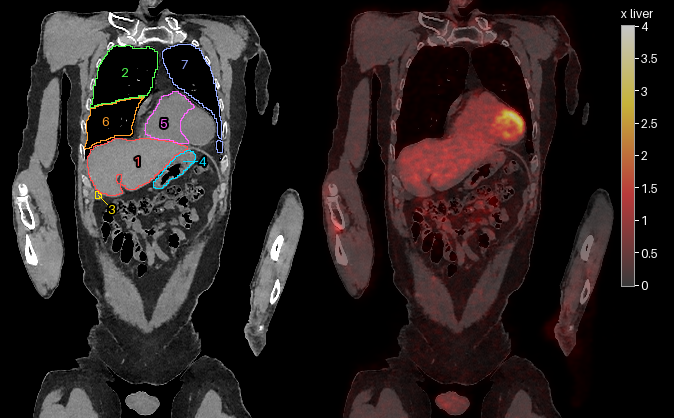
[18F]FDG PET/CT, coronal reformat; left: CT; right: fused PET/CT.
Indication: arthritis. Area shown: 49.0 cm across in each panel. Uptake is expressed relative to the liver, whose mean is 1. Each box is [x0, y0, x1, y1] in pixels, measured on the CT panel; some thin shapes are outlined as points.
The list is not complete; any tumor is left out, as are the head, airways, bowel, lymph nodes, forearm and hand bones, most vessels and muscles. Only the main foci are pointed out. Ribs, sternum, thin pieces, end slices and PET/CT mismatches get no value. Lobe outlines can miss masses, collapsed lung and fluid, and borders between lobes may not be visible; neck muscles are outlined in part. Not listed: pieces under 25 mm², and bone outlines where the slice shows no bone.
The plane lies in the front part of the trunk.
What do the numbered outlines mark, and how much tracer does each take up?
1: liver, mean uptake on this slice 1.0 times the whole liver's mean
2: right upper lobe, mean uptake 0.1 times the liver's
3: gallbladder
4: stomach, mean uptake 0.4 times the liver's
5: right ventricle, mean uptake 0.9 times the liver's
6: right middle lobe, mean uptake 0.1 times the liver's
7: left upper lobe, mean uptake 0.1 times the liver's
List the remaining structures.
Right lower lobe: [84, 149, 88, 155]
Myocardium: [181, 108, 214, 144]; mean uptake 1.6 times the liver's
Right atrium: [139, 101, 146, 113]
Left ventricle: [189, 114, 209, 140]; mean uptake 1.7 times the liver's
Left clavicle: [166, 18, 178, 29]; mean uptake 0.3 times the liver's
Right clavicle: [107, 13, 138, 35]; mean uptake 0.2 times the liver's
Right humerus: [18, 183, 27, 194]
Sternum: [136, 26, 172, 44]
Right ribs: [118, 38, 125, 45] and [107, 43, 113, 49] and [97, 60, 100, 68] and [90, 80, 94, 89] and [86, 99, 90, 109] and [81, 121, 85, 132] and [79, 145, 85, 158] and [81, 175, 85, 180]
Left ribs: [173, 28, 185, 42] and [191, 40, 197, 45] and [205, 56, 209, 64] and [214, 79, 218, 88] and [219, 99, 223, 109] and [222, 123, 226, 137] and [222, 155, 226, 162]